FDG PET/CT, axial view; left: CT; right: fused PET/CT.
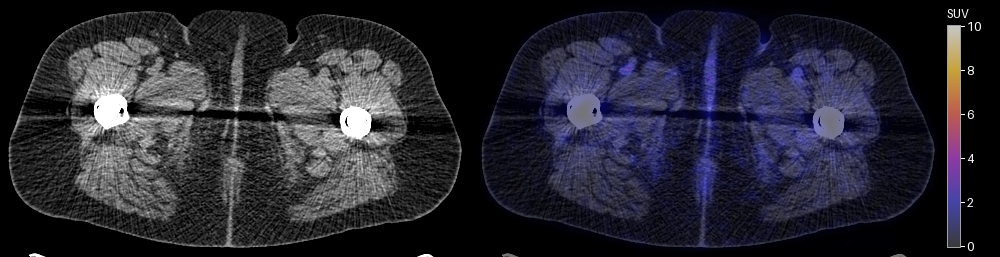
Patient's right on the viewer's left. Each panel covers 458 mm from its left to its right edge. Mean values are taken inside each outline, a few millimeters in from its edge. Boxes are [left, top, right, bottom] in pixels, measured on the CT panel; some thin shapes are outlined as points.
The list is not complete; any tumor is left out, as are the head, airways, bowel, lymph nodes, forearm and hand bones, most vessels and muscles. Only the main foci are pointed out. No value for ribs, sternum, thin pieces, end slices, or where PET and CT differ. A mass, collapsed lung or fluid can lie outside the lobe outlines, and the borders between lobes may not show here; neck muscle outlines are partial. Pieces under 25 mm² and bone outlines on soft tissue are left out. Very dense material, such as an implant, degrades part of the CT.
Level of the upper thighs, below the pelvic bones.
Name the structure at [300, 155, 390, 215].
Left gluteus maximus, mean SUV 0.6.
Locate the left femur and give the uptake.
At [341, 106, 370, 138]; mean SUV 0.6.
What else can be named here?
Right femur: [94, 93, 127, 127]; mean SUV 0.5
Right gluteus maximus: [85, 145, 170, 215]; mean SUV 0.5